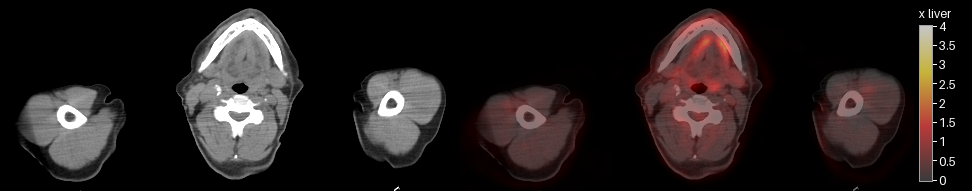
FDG PET/CT, transverse slice; left: CT; right: fused PET/CT.
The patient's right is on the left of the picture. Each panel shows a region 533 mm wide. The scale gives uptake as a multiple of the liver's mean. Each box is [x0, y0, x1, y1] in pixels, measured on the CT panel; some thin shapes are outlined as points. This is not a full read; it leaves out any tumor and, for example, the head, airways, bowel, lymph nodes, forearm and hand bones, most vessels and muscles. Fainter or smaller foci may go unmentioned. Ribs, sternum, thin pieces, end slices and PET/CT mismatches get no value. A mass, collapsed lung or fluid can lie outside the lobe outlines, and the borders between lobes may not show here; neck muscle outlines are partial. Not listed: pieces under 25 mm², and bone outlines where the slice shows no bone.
Level of the middle cervical spine.
Left humerus, [378, 91, 403, 116], mean uptake 0.4 times the liver's. The right humerus is at [58, 105, 85, 128], mean uptake 0.3 times the liver's. The cervical vertebrae (parts of two levels) are at [236, 95, 245, 99] and [215, 99, 262, 136].
There is a focus of increased uptake at the level of the middle of the neck, over 4 cm in front of the spine (peak uptake 2.1 times the liver's mean), at [258, 39, 269, 55]. There is a focus of increased uptake at the level of the middle of the neck, over 4 cm in front of the spine, near the midline (peak uptake 1.9 times the liver's mean), at [236, 37, 250, 52].